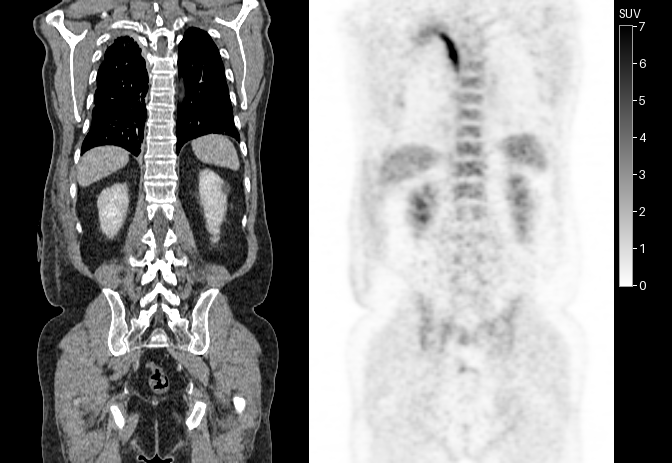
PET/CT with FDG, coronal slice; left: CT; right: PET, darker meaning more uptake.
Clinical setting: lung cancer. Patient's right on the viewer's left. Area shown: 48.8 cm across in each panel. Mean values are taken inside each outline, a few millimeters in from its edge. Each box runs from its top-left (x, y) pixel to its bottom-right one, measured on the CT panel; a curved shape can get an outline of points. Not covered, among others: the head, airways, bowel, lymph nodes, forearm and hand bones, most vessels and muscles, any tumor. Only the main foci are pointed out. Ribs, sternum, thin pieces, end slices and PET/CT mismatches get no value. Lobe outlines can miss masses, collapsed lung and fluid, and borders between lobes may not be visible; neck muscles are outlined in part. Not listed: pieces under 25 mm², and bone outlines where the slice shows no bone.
The plane lies in the back part of the trunk.
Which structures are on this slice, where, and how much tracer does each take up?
Outlined structures:
- Left kidney: (198, 169) to (227, 241); mean SUV 2.5
- Right kidney: (97, 182) to (128, 237); mean SUV 3.0
- Liver: (76, 146) to (128, 186); mean SUV 2.3
- Lower lobe of the left lung: (177, 39) to (239, 153); mean SUV 0.6
- Lower lobe of the right lung: (81, 69) to (147, 155); mean SUV 0.7
- Upper lobe of the left lung: (181, 28) to (213, 44)
- Upper lobe of the right lung: (92, 36) to (143, 115); mean SUV 0.7
- Spleen: (191, 135) to (239, 170); mean SUV 2.6
- Left paraspinal muscles: (161, 2) to (181, 27) and (177, 287) to (185, 293); mean SUV 0.8
- Right paraspinal muscles: (132, 4) to (154, 29) and (132, 285) to (141, 297); mean SUV 1.1
- Left gluteus maximus: (216, 324) to (258, 396) and (213, 427) to (244, 462); mean SUV 0.8
- Right gluteus maximus: (57, 324) to (105, 404) and (60, 407) to (101, 462); mean SUV 0.8
- Left gluteus medius: (210, 296) to (232, 363); mean SUV 0.8
- Right gluteus medius: (85, 294) to (110, 351); mean SUV 0.8
- Left psoas muscle: (176, 202) to (192, 246); mean SUV 0.8
- Right psoas muscle: (130, 195) to (143, 243); mean SUV 1.0
- Left iliac bone: (190, 289) to (217, 353); mean SUV 1.7
- Left ischium: (185, 401) to (205, 428); mean SUV 1.0
- Left pelvic bone: (188, 382) to (192, 393)
- Right iliac bone: (102, 289) to (126, 355); mean SUV 1.9
- Right ischium: (110, 405) to (123, 428); mean SUV 0.8
- Sacrum: (168, 317) to (192, 350) and (123, 317) to (148, 351) and (144, 332) to (168, 346); mean SUV 1.9
- Left femur: (234, 397) to (244, 413)
- Left scapula: outline (243, 0) (255, 0) (256, 2) (256, 5) (248, 11) (238, 30) (245, 62) (243, 82) (245, 108) (241, 106) (244, 66) (239, 41) (236, 32) (231, 27) (217, 21) (217, 19) (222, 19) (223, 21) (235, 19) (240, 12); mean SUV 0.9
- Right scapula: outline (56, 9) (61, 11) (62, 23) (70, 32) (75, 36) (79, 36) (84, 32) (83, 38) (74, 45) (72, 52) (73, 96) (79, 116) (78, 121) (74, 115) (71, 91) (70, 45) (56, 26) (46, 21) (47, 15) (53, 13); mean SUV 0.7
- Vertebrae (parts of 17 levels): (154, 4) to (157, 10) and (156, 15) to (162, 25) and (173, 19) to (180, 29) and (140, 22) to (173, 38) and (167, 37) to (173, 55) and (149, 39) to (156, 50) and (151, 58) to (174, 74) and (151, 75) to (173, 91) and (149, 92) to (173, 106) and (148, 107) to (173, 123) and (146, 124) to (175, 138) and (145, 141) to (175, 156) and (144, 161) to (176, 177) and (144, 182) to (175, 201) and (146, 204) to (157, 218) and (161, 204) to (172, 218) and (142, 229) to (154, 260) and (165, 229) to (175, 245) and outline (148, 249) (150, 251) (148, 253) (150, 260) (148, 261) (151, 264) (156, 259) (167, 262) (165, 255) (169, 249) (171, 249) (175, 259) (185, 257) (186, 261) (184, 265) (181, 263) (174, 265) (172, 261) (169, 264) (170, 282) (163, 278) (162, 270) (159, 267) (148, 282) (146, 280) (146, 272) (149, 269) (148, 264) (132, 265) (129, 260) (130, 257) (133, 257) (137, 261) (141, 261) and (141, 274) to (145, 284) and (172, 274) to (176, 284) and (144, 283) to (174, 303) and (176, 296) to (178, 305) and (140, 298) to (143, 306) and (143, 304) to (156, 318) and (162, 304) to (175, 318); mean SUV 2.7
- Right ribs: (112, 21) to (138, 31) and (97, 36) to (108, 44) and (139, 37) to (146, 44) and (92, 51) to (100, 61) and (147, 54) to (151, 63) and (90, 71) to (95, 83) and (87, 96) to (92, 108) and (83, 120) to (87, 132) and (74, 150) to (78, 162) and (70, 184) to (73, 196) and (76, 223) to (80, 231)
- Left ribs: (209, 30) to (219, 36) and (176, 36) to (181, 42) and (220, 49) to (227, 57) and (173, 52) to (176, 63) and (226, 69) to (232, 81) and (229, 92) to (235, 104) and (234, 116) to (239, 128) and (240, 142) to (245, 155) and (245, 178) to (249, 190) and (242, 216) to (245, 224)
Increased uptake in or close to the right kidney lies at (107, 199) to (116, 209) and (109, 216) to (116, 220); highest among them: SUV up to 5.0 here.
An area of increased uptake lies in the chest, right of the midline, next to the upper lobe of the right lung and a right rib, covering (121, 28) to (150, 72); peak above the display maximum of SUV 7. A focus of increased uptake lies in the chest, right of the midline, next to the upper lobe of the right lung, at (113, 32) to (119, 35); SUV up to 3.3 here.